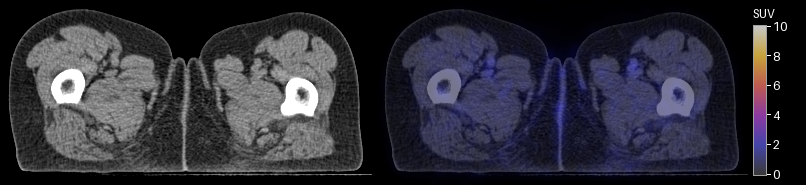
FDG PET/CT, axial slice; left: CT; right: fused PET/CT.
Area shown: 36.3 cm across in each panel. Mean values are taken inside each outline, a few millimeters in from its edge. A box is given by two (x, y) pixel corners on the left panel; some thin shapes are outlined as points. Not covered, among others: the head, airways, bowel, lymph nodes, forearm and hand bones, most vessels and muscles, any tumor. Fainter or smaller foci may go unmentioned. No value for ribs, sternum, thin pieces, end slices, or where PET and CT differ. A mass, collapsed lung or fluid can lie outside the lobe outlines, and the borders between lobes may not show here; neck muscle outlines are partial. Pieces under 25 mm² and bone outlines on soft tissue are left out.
Upper thighs.
Outlined structures:
- Left gluteus maximus: (262, 125)-(329, 160); SUVmean 0.6
- Right gluteus maximus: (50, 114)-(107, 160); SUVmean 0.6
- Left femur: (280, 78)-(318, 116); SUVmean 0.8
- Right femur: (51, 69)-(84, 104); SUVmean 0.7